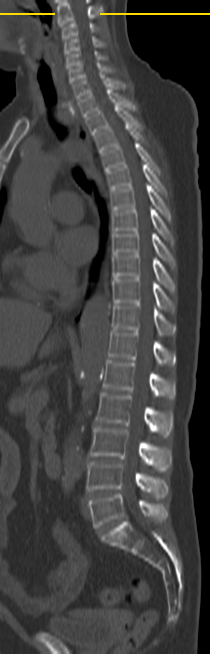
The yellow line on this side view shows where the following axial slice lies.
The line runs through the body of C2.
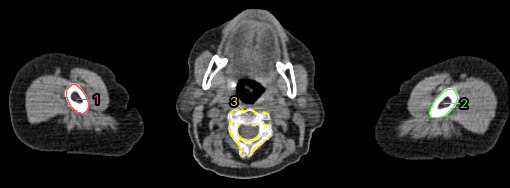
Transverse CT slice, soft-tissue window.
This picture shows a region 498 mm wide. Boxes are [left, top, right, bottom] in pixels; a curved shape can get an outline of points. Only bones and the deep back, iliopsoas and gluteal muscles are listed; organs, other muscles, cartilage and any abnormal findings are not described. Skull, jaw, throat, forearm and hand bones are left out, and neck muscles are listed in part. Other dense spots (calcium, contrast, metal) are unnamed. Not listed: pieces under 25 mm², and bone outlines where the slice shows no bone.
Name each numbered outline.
1: right humerus
2: left humerus
3: C2 vertebra